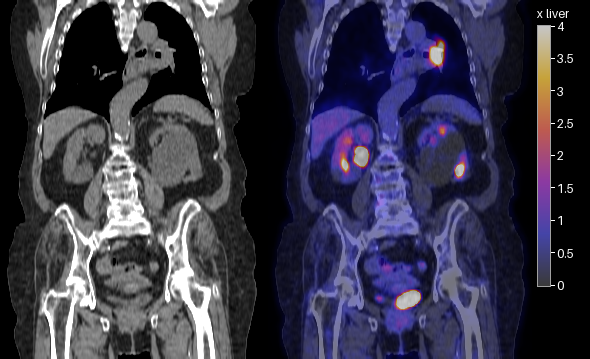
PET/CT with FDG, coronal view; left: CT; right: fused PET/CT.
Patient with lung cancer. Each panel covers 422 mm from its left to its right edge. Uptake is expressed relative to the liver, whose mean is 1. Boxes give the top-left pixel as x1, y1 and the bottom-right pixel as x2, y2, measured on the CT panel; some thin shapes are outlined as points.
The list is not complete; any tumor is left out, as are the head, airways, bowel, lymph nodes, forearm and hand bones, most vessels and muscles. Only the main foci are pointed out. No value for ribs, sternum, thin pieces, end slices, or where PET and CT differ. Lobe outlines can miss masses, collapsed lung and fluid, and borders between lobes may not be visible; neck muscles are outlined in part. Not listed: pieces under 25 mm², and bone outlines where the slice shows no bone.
The plane lies in the middle of the trunk.
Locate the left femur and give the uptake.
At x1=170 y1=275 x2=217 y2=358; mean uptake 0.2 times the liver's.
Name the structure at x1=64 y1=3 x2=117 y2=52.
Right upper lobe, mean uptake 0.2 times the liver's.
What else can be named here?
Aorta: x1=111 y1=78 x2=147 y2=139 and x1=137 y1=22 x2=157 y2=43; mean uptake 0.7 times the liver's
Spleen: x1=153 y1=94 x2=212 y2=124; mean uptake 0.6 times the liver's
Right kidney: x1=64 y1=125 x2=104 y2=183; mean uptake 1.3 times the liver's
Left gluteus minimus: outline 187,237 192,237 194,240 197,258 206,275 204,280 192,267 186,246; mean uptake 0.3 times the liver's
Urinary bladder: x1=123 y1=293 x2=150 y2=308; peak above 4 times the liver's mean, the top of the scale
Left humerus: x1=211 y1=0 x2=223 y2=5
Right gluteus medius: x1=39 y1=219 x2=62 y2=289; mean uptake 0.4 times the liver's
Right inferior pubic (ischiopubic) ramus and ischium: x1=101 y1=318 x2=109 y2=330
Left kidney: x1=148 y1=125 x2=202 y2=180; mean uptake 0.8 times the liver's
Right femur: x1=42 y1=284 x2=85 y2=358; mean uptake 0.3 times the liver's
Right ribs: x1=87 y1=0 x2=96 y2=5 and x1=72 y1=6 x2=79 y2=18 and x1=114 y1=9 x2=117 y2=11 and x1=115 y1=19 x2=117 y2=24 and x1=64 y1=22 x2=68 y2=30 and x1=59 y1=37 x2=63 y2=43 and x1=56 y1=50 x2=60 y2=58 and x1=54 y1=62 x2=58 y2=74 and x1=50 y1=81 x2=54 y2=93 and x1=42 y1=100 x2=45 y2=111 and x1=38 y1=122 x2=41 y2=133 and x1=39 y1=153 x2=41 y2=158
Left psoas: x1=140 y1=169 x2=161 y2=211; mean uptake 0.3 times the liver's
Left upper lobe: x1=145 y1=3 x2=199 y2=65; mean uptake 0.2 times the liver's
Right iliopsoas: x1=75 y1=172 x2=101 y2=236; mean uptake 0.3 times the liver's
Left ribs: x1=146 y1=0 x2=155 y2=2 and x1=167 y1=0 x2=179 y2=11 and x1=137 y1=9 x2=140 y2=18 and x1=186 y1=16 x2=192 y2=27 and x1=194 y1=34 x2=199 y2=43 and x1=199 y1=50 x2=203 y2=55 and x1=202 y1=66 x2=206 y2=71 and x1=203 y1=78 x2=207 y2=86 and x1=208 y1=94 x2=212 y2=102 and x1=215 y1=109 x2=218 y2=118 and x1=218 y1=128 x2=220 y2=136 and x1=214 y1=153 x2=216 y2=158
Left gluteus medius: x1=195 y1=212 x2=218 y2=277; mean uptake 0.3 times the liver's
Right ilium and acetabulum: outline 59,206 67,206 71,212 75,227 84,237 90,237 93,234 95,249 92,250 87,265 87,274 90,278 95,300 93,308 90,308 89,305 80,305 83,299 81,286 67,283 75,247 72,234 68,230 66,222 62,221 58,214 55,214; mean uptake 0.5 times the liver's
Sacrum: x1=94 y1=215 x2=149 y2=242; mean uptake 0.7 times the liver's
Left inferior pubic (ischiopubic) ramus: x1=149 y1=315 x2=157 y2=327
Right scapula: outline 57,0 71,0 71,2 64,5 58,12 45,62 46,74 42,77 40,71 42,44 47,28 52,24
Left lower lobe: x1=132 y1=62 x2=210 y2=115; mean uptake 0.3 times the liver's
Right lower lobe: x1=45 y1=44 x2=125 y2=121; mean uptake 0.4 times the liver's
Left iliopsoas: x1=162 y1=212 x2=176 y2=233
Liver: x1=42 y1=109 x2=95 y2=158; here 1.0 times the whole liver's mean
Right gluteus minimus: outline 66,237 71,240 71,264 64,283 61,283 60,286 53,286 61,277
Left adrenal gland: x1=139 y1=119 x2=144 y2=124
Left ilium and acetabulum: x1=165 y1=200 x2=200 y2=302; mean uptake 0.4 times the liver's
Pulmonary artery: x1=154 y1=41 x2=164 y2=49
Vertebrae (parts of 8 levels): x1=112 y1=0 x2=123 y2=5 and x1=134 y1=0 x2=144 y2=5 and x1=118 y1=9 x2=136 y2=27 and x1=119 y1=25 x2=133 y2=36 and x1=120 y1=37 x2=130 y2=49 and x1=107 y1=147 x2=130 y2=164 and x1=103 y1=169 x2=134 y2=186 and x1=107 y1=184 x2=136 y2=205 and x1=108 y1=203 x2=142 y2=221; mean uptake 0.7 times the liver's
Left scapula: x1=193 y1=0 x2=217 y2=18; mean uptake 0.4 times the liver's
On PET there is increased uptake at x1=171 y1=128 x2=176 y2=133 and x1=186 y1=162 x2=196 y2=177, in or next to the left kidney (highest among them: peak above 4 times the liver's mean, the top of the scale). On PET there is increased uptake at x1=72 y1=153 x2=81 y2=171, x1=76 y1=137 x2=82 y2=143 and x1=85 y1=147 x2=101 y2=168, in or next to the right kidney (brightest of these: peak above 4 times the liver's mean, the top of the scale).
Focal uptake in the left lung field, in or next to the left upper lobe, at x1=159 y1=37 x2=177 y2=68: peak above 4 times the liver's mean, the top of the scale.